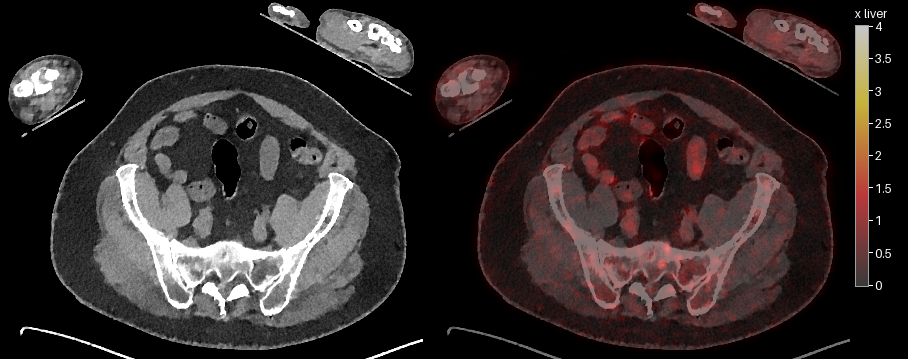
18F-FDG PET/CT, axial slice; CT on the left, PET fused with CT on the right.
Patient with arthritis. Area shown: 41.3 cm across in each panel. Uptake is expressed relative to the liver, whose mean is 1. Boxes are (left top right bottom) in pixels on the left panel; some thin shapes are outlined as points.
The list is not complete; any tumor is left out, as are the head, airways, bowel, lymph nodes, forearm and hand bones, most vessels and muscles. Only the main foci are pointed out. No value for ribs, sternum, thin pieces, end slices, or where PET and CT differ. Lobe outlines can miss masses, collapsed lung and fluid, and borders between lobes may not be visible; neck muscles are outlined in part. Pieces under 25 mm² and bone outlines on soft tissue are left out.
Pelvis.
Left iliac artery: (259 213 268 221). Right iliac artery: (199 209 209 217). The left iliac vein is at (252 224 266 240). Right iliac vein, (193 216 208 234), about 0.8 x liver. Left paraspinal muscles, (230 299 255 318), about 0.3 x liver. Right paraspinal muscles (193 293 217 315): about 0.5 x liver. Left gluteus maximus outline 353,258 359,259 359,268 348,282 345,300 322,314 291,323 281,321 281,316 298,299 322,286: about 0.2 x liver. Right gluteus maximus, outline 99,236 108,239 130,272 161,296 165,312 150,311 113,280 96,254, about 0.3 x liver. Left gluteus medius, outline 356,195 362,196 366,204 362,234 325,274 308,288 299,289 299,275 306,262 319,245 340,231, about 0.3 x liver. Right gluteus medius, outline 102,185 111,195 123,224 151,256 154,275 141,274 102,231 98,206 98,190, about 0.3 x liver. Left gluteus minimus at (326 196 351 238). Right gluteus minimus: (112 181 129 223). Left iliopsoas muscle (269 176 331 243): about 0.2 x liver. Right iliopsoas muscle (135 173 189 234): about 0.2 x liver. Left iliac bone, outline 331,172 349,178 352,187 342,197 338,216 330,230 307,252 286,306 272,314 264,314 260,301 279,280 287,262 288,247 307,236 327,205, about 0.5 x liver. The right iliac bone is at outline 127,163 137,164 134,182 141,213 169,241 170,263 190,295 186,308 174,306 165,296 150,246 128,216 116,174 119,166, about 0.4 x liver. The sacrum is at (171 243 286 291) and outline 205,284 213,284 222,300 226,300 236,286 243,286 247,296 227,300 221,312 219,301 206,292 202,292, about 0.5 x liver.